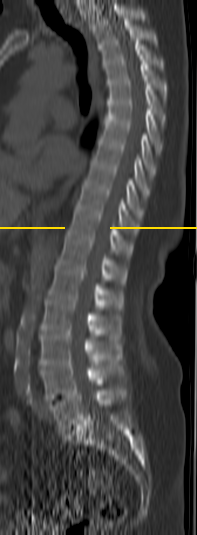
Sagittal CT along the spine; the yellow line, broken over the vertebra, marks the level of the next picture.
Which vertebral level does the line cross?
The line runs through the body of T11.
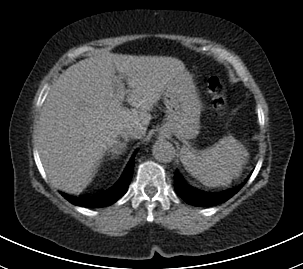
CT, axial slice, soft-tissue window.
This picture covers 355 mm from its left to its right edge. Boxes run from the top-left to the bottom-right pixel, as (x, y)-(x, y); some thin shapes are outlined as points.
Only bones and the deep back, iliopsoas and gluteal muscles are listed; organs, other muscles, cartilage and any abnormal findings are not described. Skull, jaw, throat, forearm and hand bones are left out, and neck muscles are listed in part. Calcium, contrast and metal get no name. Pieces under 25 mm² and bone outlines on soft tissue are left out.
[{"structure": "part of T10", "location": "(147, 205)-(153, 220)"}, {"structure": "T11 vertebra", "location": "(132, 162)-(169, 209)"}, {"structure": "left 8th rib", "location": "(258, 107)-(263, 125)"}, {"structure": "left 9th rib", "location": "(249, 160)-(261, 183)"}, {"structure": "left 10th rib", "location": "(199, 208)-(216, 215)"}, {"structure": "left 11th rib", "location": "(167, 187)-(178, 202)"}, {"structure": "right 8th rib", "location": "(37, 86)-(47, 105)"}, {"structure": "right 9th rib", "location": "(34, 151)-(45, 178)"}, {"structure": "right 10th rib", "location": "(76, 207)-(97, 215)"}, {"structure": "right 11th rib", "location": "(117, 184)-(136, 204)"}, {"structure": "left deep back muscles", "location": "(154, 207)-(201, 231)"}, {"structure": "right deep back muscles", "location": "(98, 206)-(145, 232)"}]